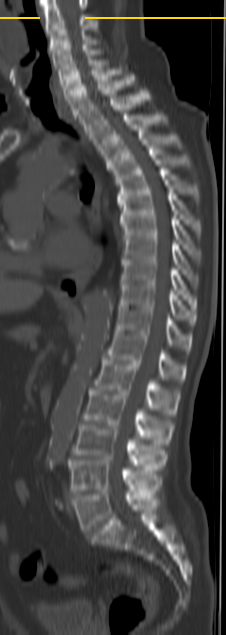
The yellow line on this side view shows where the following axial slice lies.
The line runs through the body of C2.
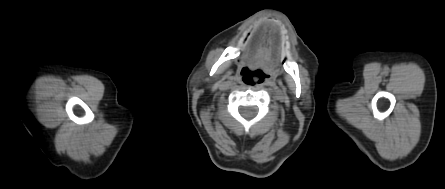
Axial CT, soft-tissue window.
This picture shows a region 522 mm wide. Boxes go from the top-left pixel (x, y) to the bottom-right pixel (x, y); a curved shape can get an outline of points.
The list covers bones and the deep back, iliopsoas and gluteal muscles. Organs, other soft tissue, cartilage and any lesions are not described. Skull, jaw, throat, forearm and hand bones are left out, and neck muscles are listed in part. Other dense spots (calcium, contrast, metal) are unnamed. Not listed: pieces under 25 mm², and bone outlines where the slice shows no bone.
Structures:
C2: (228, 91) to (268, 131)
Left humerus: (372, 91) to (395, 119)
Right humerus: (66, 97) to (92, 123)